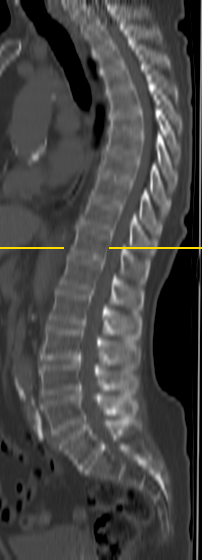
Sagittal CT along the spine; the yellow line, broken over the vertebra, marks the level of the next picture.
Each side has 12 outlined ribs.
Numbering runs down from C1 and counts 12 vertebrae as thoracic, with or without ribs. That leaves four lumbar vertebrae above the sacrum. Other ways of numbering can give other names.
Level: T11.
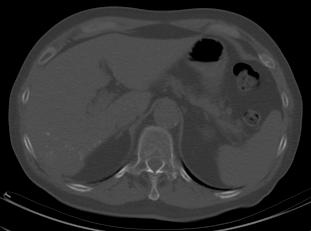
CT, axial slice, bone window.
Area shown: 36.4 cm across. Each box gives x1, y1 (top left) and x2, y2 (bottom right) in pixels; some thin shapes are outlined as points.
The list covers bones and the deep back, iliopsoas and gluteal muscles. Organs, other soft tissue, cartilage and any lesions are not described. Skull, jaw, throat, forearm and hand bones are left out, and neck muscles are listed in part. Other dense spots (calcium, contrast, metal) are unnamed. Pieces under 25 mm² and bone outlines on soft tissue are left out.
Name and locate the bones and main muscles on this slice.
[{"structure": "part of T10", "location": "x1=149 y1=177 x2=158 y2=200"}, {"structure": "T11 vertebra", "location": "x1=129 y1=127 x2=176 y2=180"}, {"structure": "left 7th rib", "location": "x1=263 y1=58 x2=274 y2=68"}, {"structure": "left 8th rib", "location": "x1=282 y1=93 x2=287 y2=107"}, {"structure": "left 9th rib", "location": "x1=277 y1=137 x2=285 y2=155"}, {"structure": "left 10th rib", "location": "x1=214 y1=191 x2=239 y2=198"}, {"structure": "left 11th rib", "location": "x1=176 y1=167 x2=191 y2=181"}, {"structure": "right 7th rib", "location": "x1=39 y1=50 x2=52 y2=63"}, {"structure": "right 8th rib", "location": "x1=22 y1=89 x2=28 y2=103"}, {"structure": "right 9th rib", "location": "x1=24 y1=135 x2=35 y2=157"}, {"structure": "right 10th rib", "location": "x1=68 y1=184 x2=91 y2=191"}, {"structure": "right 11th rib", "location": "x1=114 y1=166 x2=130 y2=177"}, {"structure": "left deep back muscles", "location": "x1=160 y1=181 x2=209 y2=206"}, {"structure": "right deep back muscles", "location": "x1=98 y1=178 x2=146 y2=202"}]